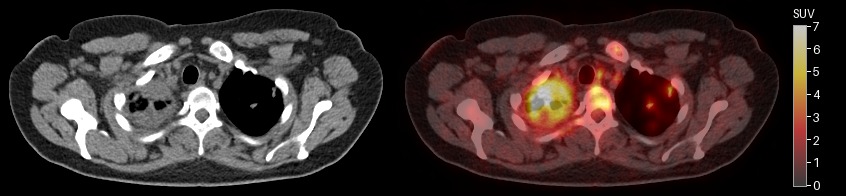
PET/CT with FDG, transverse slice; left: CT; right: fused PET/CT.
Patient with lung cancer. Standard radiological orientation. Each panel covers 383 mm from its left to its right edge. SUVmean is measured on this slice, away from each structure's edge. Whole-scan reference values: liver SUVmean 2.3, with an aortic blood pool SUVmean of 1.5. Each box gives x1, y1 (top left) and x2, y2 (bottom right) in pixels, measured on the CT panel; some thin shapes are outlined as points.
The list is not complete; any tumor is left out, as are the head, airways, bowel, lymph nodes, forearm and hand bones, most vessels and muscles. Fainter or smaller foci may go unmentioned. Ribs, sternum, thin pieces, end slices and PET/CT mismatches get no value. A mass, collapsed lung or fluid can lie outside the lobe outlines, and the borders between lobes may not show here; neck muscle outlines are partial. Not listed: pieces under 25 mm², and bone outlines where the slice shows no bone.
Level of the thoracic inlet.
| Structure | Location | Uptake |
|---|---|---|
| left upper lobe | x1=219 y1=69 x2=281 y2=135 | SUVmean 0.9, well below the liver |
| left deep back muscles | x1=205 y1=129 x2=232 y2=151 | SUVmean 1.0 |
| right deep back muscles | x1=168 y1=126 x2=196 y2=151 | SUVmean 1.0 |
| left clavicle | x1=211 y1=43 x2=235 y2=60 | SUVmean 2.9 |
| right clavicle | x1=143 y1=46 x2=173 y2=66 | - |
| left scapula | outline 322,100 330,101 331,105 318,116 305,141 306,156 299,158 298,144 291,141 279,147 267,161 266,156 274,148 293,135 300,134 309,125 315,105 | - |
| right scapula | x1=60 y1=98 x2=97 y2=158 and x1=99 y1=131 x2=107 y2=136 | SUVmean 1.3 |
| vertebrae (parts of two levels) | x1=188 y1=88 x2=212 y2=102 and outline 213,97 215,116 221,125 214,125 202,136 199,153 200,139 196,131 190,125 174,123 190,113 191,103 206,102 | - |
| right ribs | x1=136 y1=72 x2=153 y2=84 and x1=116 y1=94 x2=124 y2=108 and x1=181 y1=104 x2=187 y2=112 and x1=116 y1=115 x2=130 y2=130 and x1=143 y1=133 x2=161 y2=141 | - |
| left ribs | x1=236 y1=60 x2=256 y2=73 and x1=276 y1=79 x2=287 y2=94 and x1=282 y1=105 x2=290 y2=122 | - |
There is a focus of increased uptake in the chest, right of the midline (peak above SUV 7, the top of the scale), at x1=128 y1=73 x2=176 y2=125. A focus of increased uptake lies in the lower neck or upper chest, near the midline, next to the spine, at x1=194 y1=69 x2=214 y2=110; peak SUV 6.0 in this picture. At the edge of a vertebra, degenerative change or muscle can take up FDG; infection, inflammation or a tumor can look the same.